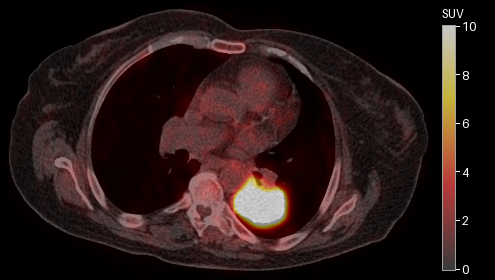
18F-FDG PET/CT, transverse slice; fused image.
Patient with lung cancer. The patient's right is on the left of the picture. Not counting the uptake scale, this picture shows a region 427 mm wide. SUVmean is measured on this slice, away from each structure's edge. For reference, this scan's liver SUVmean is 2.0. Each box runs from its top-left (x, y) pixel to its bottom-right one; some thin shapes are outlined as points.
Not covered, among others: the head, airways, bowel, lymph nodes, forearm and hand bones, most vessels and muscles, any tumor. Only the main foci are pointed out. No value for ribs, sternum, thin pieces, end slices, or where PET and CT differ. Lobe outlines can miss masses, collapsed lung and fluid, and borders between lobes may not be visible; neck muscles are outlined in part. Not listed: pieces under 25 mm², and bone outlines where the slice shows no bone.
Chest.
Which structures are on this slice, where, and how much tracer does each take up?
The left lower lobe is at outline (278, 178) (318, 178) (329, 179) (329, 182) (321, 202) (304, 225) (282, 237) (263, 237) (248, 228) (260, 231) (276, 229) (291, 213) (286, 182) (283, 179) (280, 187) (276, 184), SUVmean about 0.5, well below the liver. The right lower lobe is at (97, 153) to (198, 212), SUVmean about 0.5, well below the liver. Left upper lobe (257, 62) to (333, 178): SUVmean about 0.5, well below the liver. Right upper lobe (92, 46) to (227, 175): SUVmean about 0.5, well below the liver. The right ventricle is at (237, 66) to (278, 108), SUVmean about 1.3, below the liver. Aorta, (200, 87) to (242, 117) and (220, 166) to (245, 192), SUVmean about 1.5, below the liver. Pulmonary artery (171, 127) to (218, 149): SUVmean about 1.1, below the liver. Left deep back muscles (205, 227) to (241, 249): SUVmean about 1.2. The right deep back muscles are at (156, 219) to (193, 242), SUVmean about 0.5. Left scapula: (325, 196) to (356, 229). Right scapula: (55, 157) to (90, 207). Sternum: (210, 39) to (245, 53). The vertebrae (parts of two levels) are at (188, 173) to (232, 234) and (189, 216) to (210, 234). Right ribs at outline (149, 46) (151, 52) (134, 61) (111, 84) (89, 128) (89, 121) (96, 109) (97, 101) (114, 73) (125, 62) and (88, 170) to (105, 208) and (164, 194) to (189, 213) and (120, 213) to (144, 226). The left ribs are at (300, 67) to (313, 81) and outline (337, 164) (339, 164) (339, 171) (335, 191) (329, 205) (320, 214) (320, 204) and outline (225, 204) (252, 233) (255, 242) (234, 232) (222, 214) (221, 209) and (271, 233) to (305, 249).
Increased uptake in the chest, left of the midline, next to the left lower lobe and a left rib covers (229, 172) to (290, 230) (peak over SUV 10, where the scale ends).